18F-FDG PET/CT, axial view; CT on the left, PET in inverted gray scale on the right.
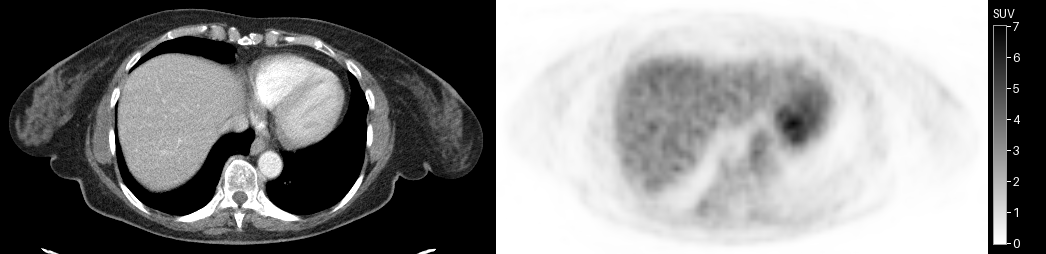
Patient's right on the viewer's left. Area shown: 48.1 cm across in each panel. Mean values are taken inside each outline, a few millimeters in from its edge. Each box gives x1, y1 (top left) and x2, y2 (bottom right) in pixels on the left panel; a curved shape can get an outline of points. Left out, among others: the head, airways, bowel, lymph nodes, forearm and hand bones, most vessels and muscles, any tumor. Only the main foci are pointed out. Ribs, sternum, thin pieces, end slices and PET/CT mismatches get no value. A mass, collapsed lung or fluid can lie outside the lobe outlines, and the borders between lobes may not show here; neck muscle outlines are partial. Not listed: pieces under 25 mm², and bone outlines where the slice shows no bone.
Lower chest and upper abdomen.
Outlined structures:
Liver: x1=118 y1=54 x2=242 y2=188; SUVmean about 3.1
Left lower lobe: x1=266 y1=119 x2=365 y2=215; SUVmean about 0.6, well below the liver
Right lower lobe: outline 246,131 254,134 248,151 231,154 225,160 211,198 202,207 185,215 172,215 144,204 127,187 121,175 117,142 126,170 134,181 147,191 166,192 193,179 221,137; SUVmean about 0.9, well below the liver
Right middle lobe: x1=137 y1=37 x2=234 y2=64; SUVmean about 0.7, well below the liver
Left upper lobe: x1=346 y1=74 x2=367 y2=119
Myocardium: x1=275 y1=72 x2=345 y2=147; SUVmean about 3.5, similar to the liver
Left ventricle: x1=289 y1=80 x2=339 y2=130; SUVmean about 4.2, above the liver
Right ventricle: x1=251 y1=55 x2=328 y2=108; SUVmean about 2.5, below the liver
Aorta: x1=258 y1=151 x2=282 y2=178; SUVmean about 2.4, below the liver
Inferior vena cava: x1=221 y1=112 x2=246 y2=131; SUVmean about 2.3, below the liver
Left deep back muscles: x1=244 y1=212 x2=288 y2=230; SUVmean about 1.3
Right deep back muscles: x1=200 y1=212 x2=233 y2=228; SUVmean about 1.6
Sternum: x1=237 y1=34 x2=254 y2=44
Vertebrae (parts of two levels): x1=218 y1=160 x2=266 y2=215 and x1=235 y1=214 x2=243 y2=225; SUVmean about 2.0
Right ribs: x1=164 y1=32 x2=171 y2=39 and x1=126 y1=54 x2=139 y2=70 and x1=110 y1=89 x2=119 y2=107 and x1=110 y1=131 x2=114 y2=154 and x1=121 y1=185 x2=148 y2=213 and outline 221,189 222,197 211,213 191,221 180,219 190,216 210,204
Left ribs: x1=315 y1=42 x2=333 y2=54 and x1=348 y1=63 x2=360 y2=78 and x1=366 y1=91 x2=373 y2=108 and x1=366 y1=125 x2=371 y2=145 and x1=332 y1=177 x2=362 y2=211 and outline 259,191 273,206 296,217 296,219 283,219 271,215 259,201